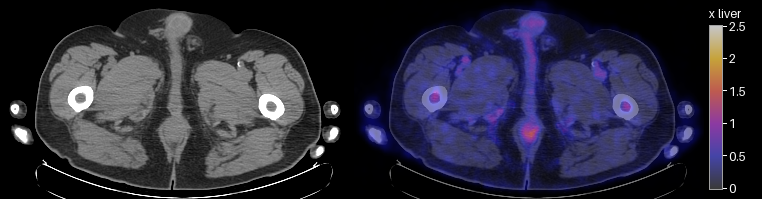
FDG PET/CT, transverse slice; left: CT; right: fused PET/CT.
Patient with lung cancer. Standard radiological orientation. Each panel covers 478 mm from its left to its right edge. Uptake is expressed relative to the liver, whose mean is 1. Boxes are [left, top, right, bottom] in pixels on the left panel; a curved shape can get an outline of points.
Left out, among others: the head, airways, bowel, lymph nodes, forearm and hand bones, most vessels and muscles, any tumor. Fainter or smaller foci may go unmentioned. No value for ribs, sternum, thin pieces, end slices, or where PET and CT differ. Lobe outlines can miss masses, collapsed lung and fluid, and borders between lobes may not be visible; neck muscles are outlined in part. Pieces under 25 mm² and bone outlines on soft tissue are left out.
Upper thighs.
[{"structure": "left gluteus maximus", "location": "[209, 128, 282, 175]", "uptake": "mean uptake 0.2 times the liver's"}, {"structure": "right gluteus maximus", "location": "[72, 122, 144, 166]", "uptake": "mean uptake 0.3 times the liver's"}, {"structure": "left femur", "location": "[259, 94, 284, 119]", "uptake": "mean uptake 0.5 times the liver's"}, {"structure": "right femur", "location": "[68, 86, 93, 111]", "uptake": "mean uptake 0.6 times the liver's"}]